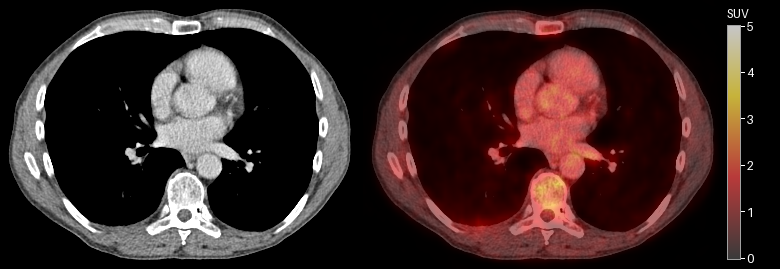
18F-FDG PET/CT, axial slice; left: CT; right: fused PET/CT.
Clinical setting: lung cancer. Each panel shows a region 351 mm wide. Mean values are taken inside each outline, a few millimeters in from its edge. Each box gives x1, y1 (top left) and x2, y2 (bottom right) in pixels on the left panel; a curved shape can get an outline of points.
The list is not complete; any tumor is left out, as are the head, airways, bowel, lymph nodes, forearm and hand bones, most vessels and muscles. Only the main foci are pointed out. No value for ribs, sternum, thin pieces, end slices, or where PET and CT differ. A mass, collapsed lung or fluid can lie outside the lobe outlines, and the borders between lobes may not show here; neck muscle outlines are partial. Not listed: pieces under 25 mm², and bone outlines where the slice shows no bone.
Chest.
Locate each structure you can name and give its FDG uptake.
Outlined structures:
- Left lower lobe: x1=207 y1=124 x2=317 y2=230; SUVmean 0.5
- Right lower lobe: x1=47 y1=129 x2=183 y2=225; SUVmean 0.5
- Right middle lobe: x1=44 y1=40 x2=162 y2=140; SUVmean 0.4
- Left upper lobe: x1=195 y1=29 x2=317 y2=142; SUVmean 0.3
- Right upper lobe: x1=97 y1=32 x2=199 y2=66; SUVmean 0.3
- Left atrium: x1=161 y1=115 x2=226 y2=151; SUVmean 1.7
- Right atrium: x1=147 y1=64 x2=176 y2=113; SUVmean 1.5
- Right ventricle: x1=187 y1=49 x2=236 y2=90; SUVmean 1.6
- Aorta: x1=174 y1=84 x2=213 y2=113 and x1=197 y1=154 x2=222 y2=179; SUVmean 2.0
- Left deep back muscles: x1=189 y1=232 x2=233 y2=250; SUVmean 0.8
- Right deep back muscles: x1=132 y1=229 x2=179 y2=250; SUVmean 0.8
- Right scapula: x1=25 y1=153 x2=39 y2=177
- Sternum: x1=170 y1=21 x2=200 y2=34
- Vertebrae (parts of two levels): x1=147 y1=174 x2=219 y2=236 and x1=178 y1=231 x2=189 y2=239; SUVmean 2.3
- Right ribs: x1=72 y1=30 x2=99 y2=50 and x1=37 y1=87 x2=45 y2=110 and x1=37 y1=121 x2=43 y2=140 and x1=44 y1=154 x2=52 y2=176 and x1=64 y1=200 x2=99 y2=231 and x1=161 y1=205 x2=168 y2=216
- Left ribs: x1=312 y1=72 x2=322 y2=99 and x1=318 y1=118 x2=326 y2=137 and x1=312 y1=152 x2=320 y2=171 and x1=275 y1=195 x2=306 y2=233 and x1=202 y1=206 x2=212 y2=222